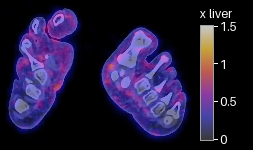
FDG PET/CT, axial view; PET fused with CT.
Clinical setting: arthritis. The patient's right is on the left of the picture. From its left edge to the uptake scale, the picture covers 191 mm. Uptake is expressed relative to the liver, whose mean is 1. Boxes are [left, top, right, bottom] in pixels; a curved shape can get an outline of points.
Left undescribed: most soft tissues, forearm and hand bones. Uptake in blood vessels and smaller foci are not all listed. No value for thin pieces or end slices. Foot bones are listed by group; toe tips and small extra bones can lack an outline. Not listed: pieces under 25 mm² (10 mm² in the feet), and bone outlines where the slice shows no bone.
Ankle or foot level.
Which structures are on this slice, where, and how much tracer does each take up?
[{"structure": "left metatarsals", "location": "[136, 76, 166, 115] and [112, 64, 131, 86] and [165, 113, 175, 123]"}, {"structure": "right metatarsals", "location": "[26, 64, 46, 98] and [15, 99, 26, 112]"}, {"structure": "left toe bones", "location": "[118, 30, 152, 66] and [147, 55, 167, 77] and [168, 101, 181, 117] and [156, 81, 166, 90] and [164, 93, 172, 103]"}, {"structure": "right toe bones", "location": "[22, 38, 41, 69] and [53, 13, 64, 24] and [32, 21, 37, 32] and [45, 55, 48, 58]"}]